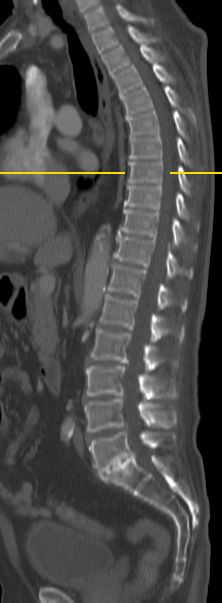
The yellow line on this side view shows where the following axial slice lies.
The line runs through the body of T8.
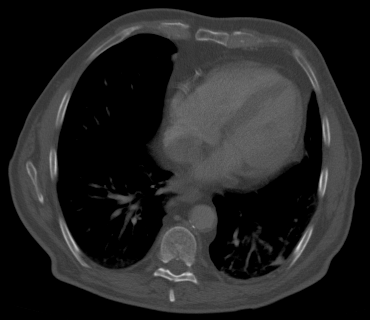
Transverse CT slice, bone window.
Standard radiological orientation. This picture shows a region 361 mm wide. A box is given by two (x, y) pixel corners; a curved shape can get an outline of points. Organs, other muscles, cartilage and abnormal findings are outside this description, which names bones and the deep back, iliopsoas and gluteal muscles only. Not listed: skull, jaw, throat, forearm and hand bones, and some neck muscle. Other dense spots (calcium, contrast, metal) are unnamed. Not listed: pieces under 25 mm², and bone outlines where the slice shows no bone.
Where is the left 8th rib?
At (289, 227)-(311, 267).
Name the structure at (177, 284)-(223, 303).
Left deep back muscles.
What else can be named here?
Part of T7: (169, 290)-(174, 301)
Right 5th rib: (87, 30)-(128, 59)
Sternum: (196, 29)-(226, 44)
Right 6th rib: (55, 91)-(69, 126)
Left 6th rib: (323, 117)-(330, 146)
Left 7th rib: (318, 170)-(327, 196)
Left 5th rib: (295, 52)-(319, 92)
Right 8th rib: (60, 219)-(89, 267)
Right deep back muscles: (124, 279)-(166, 298)
Right 7th rib: (49, 150)-(56, 179)
T8 vertebra: (160, 227)-(196, 266) and (154, 268)-(199, 284)
Right scapula: (26, 162)-(42, 201)